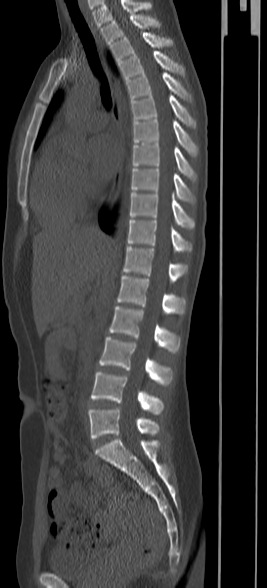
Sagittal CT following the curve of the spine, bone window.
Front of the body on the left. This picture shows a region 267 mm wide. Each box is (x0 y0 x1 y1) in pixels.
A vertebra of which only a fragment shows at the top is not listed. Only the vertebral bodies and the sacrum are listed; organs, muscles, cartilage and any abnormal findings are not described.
Vertebral bodies, top to bottom:
T1: (94 8 110 23)
T2: (102 24 121 41)
T3: (111 40 131 59)
T4: (120 57 142 76)
T5: (127 77 150 95)
T6: (131 98 155 118)
T7: (133 122 157 141)
T8: (133 145 159 163)
T9: (131 169 157 189)
T10: (130 194 157 215)
T11: (128 220 155 243)
T12: (124 248 153 273)
L1: (118 276 147 304)
L2: (111 307 143 334)
L3: (101 340 134 367)
L4: (92 372 126 400)
L5: (89 410 118 436)
Sacrum and coccyx: (95 438 179 575)